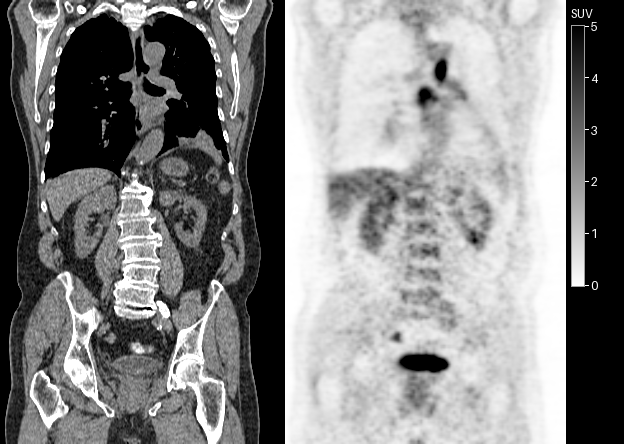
[18F]FDG PET/CT, coronal reformat; left: CT; right: PET, darker meaning more uptake.
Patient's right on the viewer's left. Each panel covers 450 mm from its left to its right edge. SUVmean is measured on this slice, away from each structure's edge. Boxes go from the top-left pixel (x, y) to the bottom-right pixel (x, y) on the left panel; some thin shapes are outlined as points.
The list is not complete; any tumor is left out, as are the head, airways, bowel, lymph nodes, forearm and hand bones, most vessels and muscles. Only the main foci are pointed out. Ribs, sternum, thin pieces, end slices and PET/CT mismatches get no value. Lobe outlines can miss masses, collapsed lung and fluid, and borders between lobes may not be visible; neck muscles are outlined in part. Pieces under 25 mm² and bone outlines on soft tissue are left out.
The plane lies in the back part of the trunk.
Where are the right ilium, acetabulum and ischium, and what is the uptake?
Outline (60, 272) (68, 272) (69, 274) (70, 282) (72, 283) (72, 302) (76, 310) (79, 313) (86, 313) (89, 309) (92, 311) (92, 329) (88, 335) (86, 346) (88, 347) (95, 377) (96, 396) (101, 403) (112, 408) (112, 417) (108, 417) (103, 408) (91, 396) (87, 396) (73, 383) (65, 368) (64, 360) (71, 342) (73, 320) (65, 299) (63, 285) (57, 278); SUVmean 0.9.
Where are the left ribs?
At (147, 7) to (180, 16) and (197, 24) to (204, 31) and (208, 37) to (215, 48) and (214, 54) to (218, 61) and (216, 69) to (220, 76) and (216, 86) to (221, 96) and (217, 109) to (223, 121) and (223, 131) to (227, 141) and (228, 163) to (232, 173) and (233, 204) to (237, 213) and (221, 232) to (225, 239).
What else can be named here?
Urinary bladder: (113, 358) to (141, 374) and (143, 358) to (161, 374); peak above SUV 5, the top of the scale
Right psoas: (95, 219) to (118, 286); SUVmean 1.0
Left scapula: (230, 52) to (238, 117) and (220, 15) to (238, 35) and (204, 0) to (211, 6); SUVmean 1.0
Vertebrae (parts of 9 levels): (117, 0) to (121, 1) and (143, 0) to (147, 1) and (127, 4) to (138, 6) and (122, 4) to (145, 21) and (127, 21) to (140, 29) and (122, 180) to (143, 192) and (119, 193) to (147, 214) and (118, 217) to (153, 241) and (122, 242) to (157, 261) and (122, 264) to (158, 286) and (113, 285) to (156, 308); SUVmean 2.2
Left iliac artery: (158, 302) to (168, 316)
Left gluteus medius: (214, 294) to (237, 374); SUVmean 0.8
Left iliac vein: (155, 311) to (171, 331); SUVmean 2.1
Left humerus: (218, 0) to (250, 20); SUVmean 0.5
Sacrum: (114, 307) to (154, 317) and (94, 309) to (99, 323); SUVmean 1.6
Right gluteus minimus: outline (66, 320) (70, 324) (70, 340) (62, 362) (56, 368) (46, 368) (59, 347) (62, 328); SUVmean 1.0
Right kidney: (73, 185) to (116, 258); SUVmean 2.8
Right iliacus: (76, 281) to (91, 308)
Right gluteus medius: (24, 279) to (63, 377); SUVmean 0.8
Right humerus: (28, 0) to (58, 23); SUVmean 0.4
Spleen: outline (199, 137) (212, 142) (216, 153) (221, 159) (219, 164) (211, 154) (203, 151) (197, 145) (196, 147) (191, 145) and (218, 180) to (229, 192)
Left clavicle: (187, 2) to (194, 8)
Pulmonary artery: outline (159, 79) (165, 79) (166, 81) (171, 82) (179, 92) (180, 96) (175, 96) (172, 90) (166, 85) (163, 85)
Right lower lobe: (45, 88) to (133, 177); SUVmean 0.7
Right ribs: (92, 4) to (118, 14) and (66, 28) to (74, 35) and (56, 47) to (60, 57) and (51, 66) to (56, 76) and (49, 86) to (53, 95) and (49, 101) to (54, 111) and (46, 120) to (52, 130) and (45, 142) to (48, 153) and (40, 170) to (44, 183) and (40, 202) to (45, 211) and (51, 227) to (56, 233)
Left kidney: (159, 191) to (206, 246); SUVmean 2.6
Left femur: (175, 360) to (224, 443); SUVmean 0.7
Left lower lobe: (161, 97) to (227, 160); SUVmean 0.7
Left gluteus minimus: (202, 318) to (219, 374); SUVmean 0.8
Right femur: (30, 371) to (67, 428) and (73, 367) to (78, 374); SUVmean 0.6
Left ilium and acetabulum: outline (213, 279) (218, 281) (222, 289) (217, 301) (213, 303) (201, 333) (203, 361) (201, 364) (195, 364) (194, 362) (183, 364) (178, 369) (177, 374) (184, 387) (167, 391) (169, 367) (174, 355) (178, 333) (183, 328) (190, 326) (195, 320) (198, 320) (207, 310) (212, 299) (211, 283); SUVmean 1.0
Left inferior pubic (ischiopubic) ramus and ischium: (148, 403) to (160, 415); SUVmean 1.1
Left psoas: (156, 215) to (180, 295); SUVmean 1.0
Stomach: (160, 157) to (188, 175); SUVmean 1.1
Right clavicle: (78, 6) to (84, 12)
Left iliopsoas: (174, 292) to (209, 329); SUVmean 0.8
Right upper lobe: (55, 15) to (132, 104); SUVmean 0.5
Right scapula: outline (51, 22) (55, 22) (55, 25) (52, 30) (52, 33) (50, 34) (50, 35) (47, 39) (47, 42) (46, 43) (46, 46) (45, 47) (45, 53) (44, 54) (44, 57) (42, 60) (42, 65) (39, 71) (39, 74) (38, 75) (38, 78) (37, 79) (37, 83) (36, 84) (36, 91) (35, 92) (35, 96) (34, 97) (34, 100) (35, 101) (35, 104) (36, 105) (36, 110) (37, 111) (37, 113) (39, 114) (39, 119) (38, 121) (35, 121) (35, 107) (34, 106) (34, 94) (35, 93) (35, 71) (36, 70) (36, 67) (35, 66) (35, 60) (36, 59) (36, 52) (37, 51) (37, 24) (50, 24) and (65, 2) to (72, 12); SUVmean 0.8
Aorta: (136, 129) to (163, 164) and (144, 43) to (165, 65); SUVmean 1.8
Left atrium: (140, 109) to (154, 123)
Left upper lobe: (144, 15) to (215, 108); SUVmean 0.5
Liver: (45, 167) to (110, 220); SUVmean 2.6
Increased uptake in or close to the urinary bladder lies at (114, 354) to (162, 372); peak above SUV 5, the top of the scale. Increased uptake in or close to the left kidney lies at (186, 232) to (188, 235) and (187, 238) to (191, 243); highest among them: peak above SUV 5, the top of the scale. Increased uptake in or close to the right kidney lies at (105, 191) to (110, 199); peak SUV 4.7 in this picture.
Focal uptake in the chest, left of the midline, next to the aorta and the left upper lobe, at (149, 60) to (160, 81): peak above SUV 5, the top of the scale. A focus of increased uptake lies in the chest, near the midline, at (133, 88) to (151, 104); peak above SUV 5, the top of the scale.